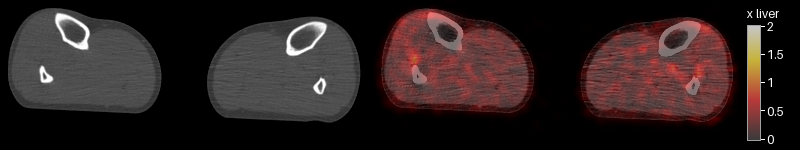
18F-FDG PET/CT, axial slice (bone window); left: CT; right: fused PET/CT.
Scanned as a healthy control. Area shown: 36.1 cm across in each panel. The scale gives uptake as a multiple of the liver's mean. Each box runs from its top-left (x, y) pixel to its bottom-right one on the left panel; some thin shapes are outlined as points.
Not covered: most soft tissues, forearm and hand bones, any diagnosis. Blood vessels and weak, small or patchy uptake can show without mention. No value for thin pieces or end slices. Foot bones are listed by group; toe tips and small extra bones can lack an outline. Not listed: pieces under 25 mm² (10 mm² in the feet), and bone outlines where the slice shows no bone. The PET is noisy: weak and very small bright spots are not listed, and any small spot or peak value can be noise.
The slice passes through the lower legs.
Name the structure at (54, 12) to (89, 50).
Right tibia, mean uptake 0.1 times the liver's.
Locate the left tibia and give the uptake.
At (285, 21) to (327, 56); mean uptake 0.1 times the liver's.
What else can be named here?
Left fibula: (313, 77) to (326, 94)
Right fibula: (39, 65) to (53, 83)